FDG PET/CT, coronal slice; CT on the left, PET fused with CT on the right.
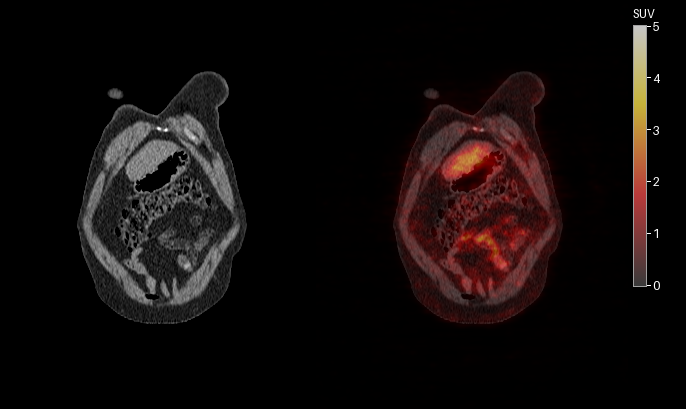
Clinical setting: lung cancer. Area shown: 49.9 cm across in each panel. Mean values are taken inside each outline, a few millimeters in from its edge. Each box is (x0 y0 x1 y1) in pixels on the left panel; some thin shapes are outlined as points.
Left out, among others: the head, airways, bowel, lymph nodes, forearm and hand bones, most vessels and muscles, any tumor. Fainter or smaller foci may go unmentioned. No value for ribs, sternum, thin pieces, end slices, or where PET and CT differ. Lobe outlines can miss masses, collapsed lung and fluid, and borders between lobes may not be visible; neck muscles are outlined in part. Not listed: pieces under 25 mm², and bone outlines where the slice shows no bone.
The plane lies in the front part of the trunk.
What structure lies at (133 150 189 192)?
Stomach, SUVmean 1.0.
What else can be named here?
Liver: (124 141 177 181); SUVmean 2.1